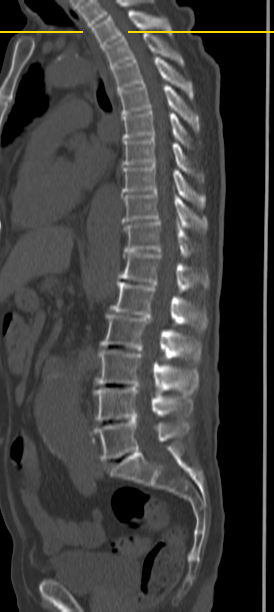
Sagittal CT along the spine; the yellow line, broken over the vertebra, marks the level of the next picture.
The slice is at T3.
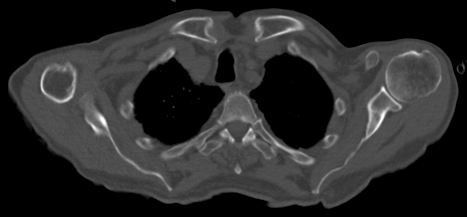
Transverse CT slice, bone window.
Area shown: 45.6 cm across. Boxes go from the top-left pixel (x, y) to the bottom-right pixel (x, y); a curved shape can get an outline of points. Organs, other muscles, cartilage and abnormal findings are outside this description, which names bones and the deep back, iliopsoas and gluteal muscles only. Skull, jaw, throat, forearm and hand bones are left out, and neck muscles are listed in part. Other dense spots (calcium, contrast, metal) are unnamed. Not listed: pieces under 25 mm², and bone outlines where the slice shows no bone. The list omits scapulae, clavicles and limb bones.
| Structure | Location |
|---|---|
| T3 | (220, 92) to (256, 122) and (235, 165) to (240, 173) |
| part of T4 | outline (249, 128) (254, 132) (255, 139) (266, 143) (272, 149) (274, 156) (266, 158) (263, 152) (258, 150) (251, 142) (243, 142) (243, 137) and (200, 140) to (222, 155) and (220, 129) to (234, 141) |
| left rib 1 | outline (292, 42) (297, 47) (309, 48) (309, 54) (317, 60) (317, 68) (311, 62) (307, 63) (302, 56) (295, 55) (287, 48) (289, 43) |
| left rib 2 | (335, 99) to (345, 115) |
| left rib 3 | (323, 134) to (337, 148) |
| left rib 4 | outline (257, 119) (280, 144) (303, 152) (313, 158) (314, 162) (301, 164) (282, 149) (275, 152) (258, 134) (255, 126) |
| right rib 1 | (149, 48) to (174, 73) |
| right rib 2 | (121, 102) to (132, 118) |
| right rib 3 | (136, 139) to (152, 148) |
| right rib 4 | outline (218, 120) (221, 123) (219, 128) (199, 147) (192, 145) (180, 155) (169, 158) (161, 156) (173, 146) (189, 142) (214, 127) |
| left paraspinal muscles | (241, 148) to (268, 168) |
| right paraspinal muscles | (200, 146) to (232, 168) |